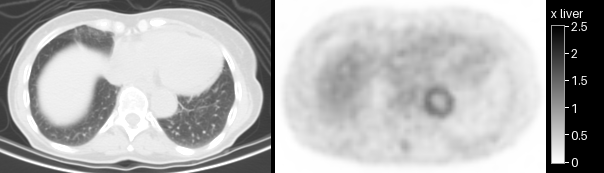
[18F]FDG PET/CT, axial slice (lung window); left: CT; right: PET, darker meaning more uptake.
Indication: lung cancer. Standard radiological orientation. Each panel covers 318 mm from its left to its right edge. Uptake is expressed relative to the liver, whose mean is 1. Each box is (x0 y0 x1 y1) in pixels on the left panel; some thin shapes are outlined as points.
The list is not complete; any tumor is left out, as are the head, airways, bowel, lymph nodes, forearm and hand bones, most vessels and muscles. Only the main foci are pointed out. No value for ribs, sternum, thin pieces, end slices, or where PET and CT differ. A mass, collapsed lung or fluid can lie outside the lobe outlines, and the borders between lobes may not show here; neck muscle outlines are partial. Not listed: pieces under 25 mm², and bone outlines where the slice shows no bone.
Level of the lung bases and upper abdomen.
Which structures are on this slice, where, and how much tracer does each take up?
| Structure | Location | Uptake |
|---|---|---|
| liver | (43 50 100 113) | mean uptake on this slice 0.9 times the whole liver's mean |
| lower lobe of the left lung | (158 69 234 148) | about 0.3 x liver |
| lower lobe of the right lung | outline 51,40 76,43 55,54 45,65 36,83 39,107 54,123 66,124 80,117 89,104 96,78 103,77 114,86 120,87 115,105 106,121 84,144 67,145 48,139 41,133 31,114 28,79 32,64 40,50 | about 0.4 x liver |
| middle lobe of the right lung | (53 24 113 55) | about 0.4 x liver |
| upper lobe of the left lung | (223 61 228 69) | - |
| heart muscle | outline 195,39 209,41 216,46 220,54 220,66 213,79 200,90 191,93 171,91 159,79 156,66 171,49 | - |
| right atrium | (116 49 144 77) | about 0.7 x liver |
| left ventricle | (166 45 215 86) | about 0.7 x liver |
| right ventricle | (129 30 195 69) | about 0.7 x liver |
| aorta | (151 90 176 117) | about 0.9 x liver |
| IVC | (109 70 129 82) | - |
| left paraspinal muscles | (135 133 170 153) | about 0.3 x liver |
| right paraspinal muscles | (92 130 126 150) | about 0.4 x liver |
| vertebrae (parts of two levels) | (115 87 147 125) and (123 125 147 139) | about 0.8 x liver |
| right ribs | (38 33 54 48) and (23 66 30 82) and (24 91 28 107) and (99 114 116 132) and (28 116 37 132) and (52 144 74 152) | - |
| left ribs | (224 52 234 70) and (235 84 240 99) and (228 108 235 124) and (147 114 161 131) and (208 134 223 148) and (176 146 191 154) | - |